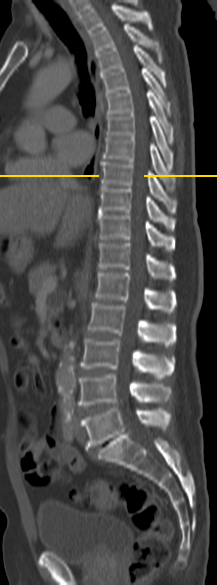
Sagittal CT along the spine; the yellow line, broken over the vertebra, marks the level of the next picture.
Level: T9.
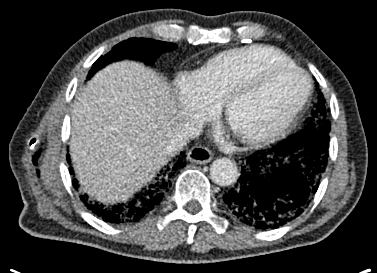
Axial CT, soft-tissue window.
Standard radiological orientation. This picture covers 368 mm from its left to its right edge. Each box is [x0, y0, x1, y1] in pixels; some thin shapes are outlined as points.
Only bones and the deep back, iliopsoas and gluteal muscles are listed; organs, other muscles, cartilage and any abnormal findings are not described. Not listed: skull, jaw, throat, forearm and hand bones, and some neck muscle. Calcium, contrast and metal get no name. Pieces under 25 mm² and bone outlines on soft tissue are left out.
[{"structure": "part of T8", "location": "[188, 225, 195, 241]"}, {"structure": "T9 vertebra", "location": "[157, 170, 226, 232]"}, {"structure": "left 5th rib", "location": "[310, 65, 326, 86]"}, {"structure": "left 6th rib", "location": "[331, 96, 338, 118]"}, {"structure": "left 7th rib", "location": "[330, 139, 336, 160]"}, {"structure": "left 8th rib", "location": "[311, 179, 326, 210]"}, {"structure": "left 9th rib", "location": "[256, 228, 287, 240]"}, {"structure": "right 5th rib", "location": "[83, 48, 102, 67]"}, {"structure": "right 6th rib", "location": "[67, 79, 75, 101]"}, {"structure": "right 7th rib", "location": "[62, 116, 69, 141]"}, {"structure": "right 8th rib", "location": "[60, 164, 72, 195]"}, {"structure": "right 9th rib", "location": "[83, 214, 119, 233]"}, {"structure": "sternum", "location": "[193, 29, 228, 43]"}, {"structure": "left deep back muscles", "location": "[196, 225, 247, 249]"}, {"structure": "right deep back muscles", "location": "[134, 222, 186, 244]"}]